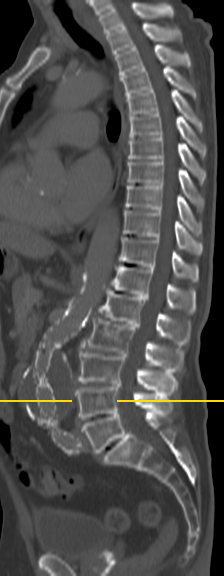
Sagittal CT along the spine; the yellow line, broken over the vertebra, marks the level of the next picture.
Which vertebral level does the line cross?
The line runs through the body of L4.
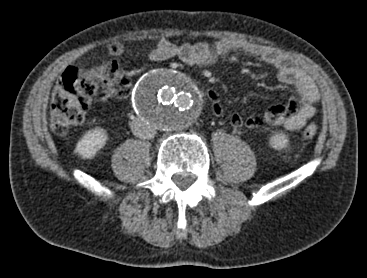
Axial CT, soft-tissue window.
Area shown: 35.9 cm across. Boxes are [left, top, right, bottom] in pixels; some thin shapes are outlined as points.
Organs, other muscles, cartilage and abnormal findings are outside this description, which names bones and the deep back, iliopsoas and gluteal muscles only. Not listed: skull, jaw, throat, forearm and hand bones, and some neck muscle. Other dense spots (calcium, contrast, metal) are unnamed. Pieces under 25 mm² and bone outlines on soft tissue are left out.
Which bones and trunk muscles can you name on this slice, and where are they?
On this slice:
- Part of L3: [162, 191, 172, 200]
- L4 vertebra: [138, 134, 209, 228]
- Part of L5: [207, 186, 214, 196]
- Left ilium: outline 315,158 320,158 320,162 311,174 260,204 249,205 253,194 262,186 291,174
- Right ilium: [73, 169, 112, 196]
- Left deep back muscles: [190, 195, 246, 245]
- Right deep back muscles: [119, 194, 175, 245]
- Left psoas: [213, 132, 254, 180]
- Right psoas: [112, 140, 151, 180]